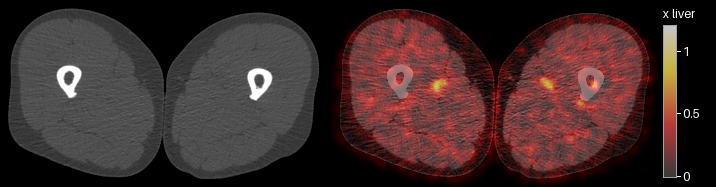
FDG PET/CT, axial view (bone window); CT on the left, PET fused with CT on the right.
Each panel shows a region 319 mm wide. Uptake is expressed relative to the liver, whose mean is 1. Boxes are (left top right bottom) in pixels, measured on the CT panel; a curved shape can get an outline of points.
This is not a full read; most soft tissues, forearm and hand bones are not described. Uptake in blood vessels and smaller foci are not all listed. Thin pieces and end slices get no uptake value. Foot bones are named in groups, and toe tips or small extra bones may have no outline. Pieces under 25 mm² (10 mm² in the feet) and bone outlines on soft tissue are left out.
Thighs.
The left femur is at (246 67 272 100), mean uptake 0.2 times the liver's. Right femur (56 64 81 98): mean uptake 0.2 times the liver's.